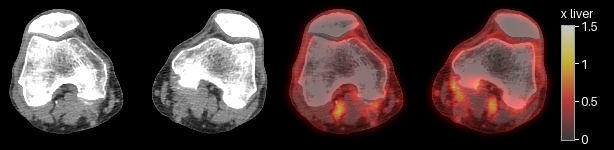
18F-FDG PET/CT, axial slice; left: CT; right: fused PET/CT.
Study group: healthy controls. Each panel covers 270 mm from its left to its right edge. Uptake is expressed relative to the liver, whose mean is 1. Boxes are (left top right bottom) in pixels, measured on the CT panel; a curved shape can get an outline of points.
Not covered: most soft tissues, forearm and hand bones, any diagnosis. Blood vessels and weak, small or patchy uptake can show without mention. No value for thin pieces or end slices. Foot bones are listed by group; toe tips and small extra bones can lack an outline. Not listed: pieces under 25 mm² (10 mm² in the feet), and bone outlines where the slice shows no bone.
At or near the knees.
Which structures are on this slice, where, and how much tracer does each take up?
The left femur is at (172 38 255 109), mean uptake 0.1 times the liver's. The right femur is at (18 35 107 106), mean uptake 0.1 times the liver's. The left patella is at (215 13 258 38), mean uptake 0.1 times the liver's. Right patella, (29 12 77 36), mean uptake 0.1 times the liver's.